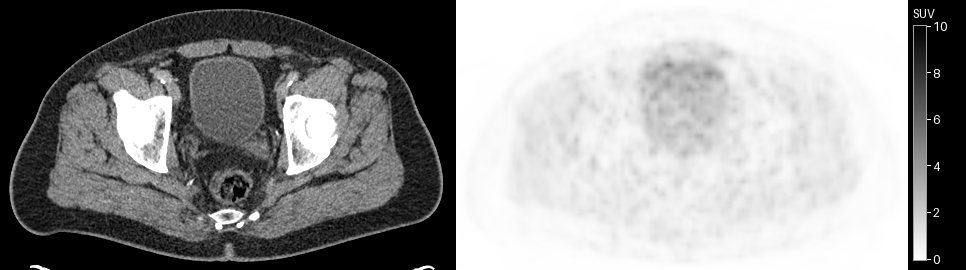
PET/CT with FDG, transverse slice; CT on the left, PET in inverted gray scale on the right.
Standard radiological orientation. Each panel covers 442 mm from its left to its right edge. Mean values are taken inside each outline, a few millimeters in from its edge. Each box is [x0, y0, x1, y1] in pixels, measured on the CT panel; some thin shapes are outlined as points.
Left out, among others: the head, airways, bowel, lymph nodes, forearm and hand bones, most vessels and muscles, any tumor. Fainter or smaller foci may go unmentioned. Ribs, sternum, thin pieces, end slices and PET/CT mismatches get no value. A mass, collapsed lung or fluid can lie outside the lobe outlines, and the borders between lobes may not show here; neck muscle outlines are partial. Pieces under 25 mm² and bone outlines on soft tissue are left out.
Pelvic level.
Anatomy and uptake:
- Urinary bladder: [191, 57, 263, 142]; peak SUV 4.8 in this picture
- Left external iliac or femoral artery: [288, 71, 299, 84]
- Right external iliac or femoral artery: [154, 70, 171, 83]
- Left external iliac or femoral vein: [275, 80, 288, 98]
- Right external iliac or femoral vein: [166, 80, 179, 99]
- Left gluteus maximus: [257, 153, 401, 235]; SUVmean about 0.9
- Right gluteus maximus: outline 63,157 81,173 168,197 199,222 199,235 183,238 131,216 58,200 52,192 52,180; SUVmean about 0.8
- Left gluteus medius: [343, 107, 387, 172]; SUVmean about 0.8
- Right gluteus medius: [60, 104, 105, 170]; SUVmean about 1.1
- Left gluteus minimus: outline 358,97 367,104 364,123 344,158 329,166 338,142 348,129; SUVmean about 1.0
- Right gluteus minimus: outline 92,99 99,100 103,115 119,137 130,161 112,155 101,143 91,123; SUVmean about 1.3
- Left iliopsoas: [295, 65, 345, 96]; SUVmean about 0.9
- Right iliopsoas: [103, 68, 160, 98]; SUVmean about 0.9
- Left ilium and acetabulum: [284, 95, 338, 174]; SUVmean about 0.6
- Right ilium and acetabulum: [113, 90, 171, 172]; SUVmean about 0.7
- Sacrum: [210, 210, 243, 229] and [249, 212, 258, 220]; SUVmean about 0.6
- Left femur: [311, 114, 332, 137]